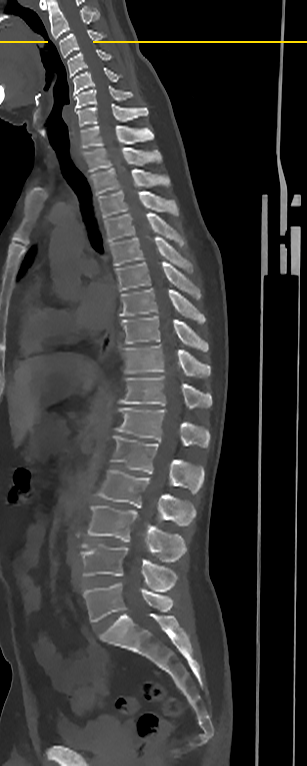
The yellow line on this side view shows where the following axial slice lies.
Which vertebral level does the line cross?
The line crosses the C3 vertebral body.
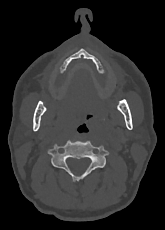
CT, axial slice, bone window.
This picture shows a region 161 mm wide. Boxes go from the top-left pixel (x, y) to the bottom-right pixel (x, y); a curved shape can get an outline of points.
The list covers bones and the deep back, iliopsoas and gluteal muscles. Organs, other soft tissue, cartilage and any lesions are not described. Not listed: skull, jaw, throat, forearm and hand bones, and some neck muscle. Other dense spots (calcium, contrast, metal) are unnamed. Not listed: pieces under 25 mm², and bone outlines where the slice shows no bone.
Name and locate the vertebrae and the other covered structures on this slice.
Anatomy:
C3: (47, 141) to (109, 174)